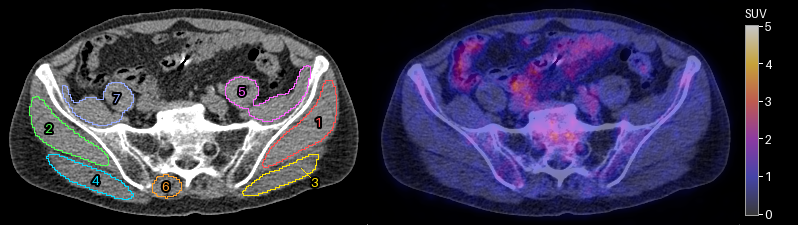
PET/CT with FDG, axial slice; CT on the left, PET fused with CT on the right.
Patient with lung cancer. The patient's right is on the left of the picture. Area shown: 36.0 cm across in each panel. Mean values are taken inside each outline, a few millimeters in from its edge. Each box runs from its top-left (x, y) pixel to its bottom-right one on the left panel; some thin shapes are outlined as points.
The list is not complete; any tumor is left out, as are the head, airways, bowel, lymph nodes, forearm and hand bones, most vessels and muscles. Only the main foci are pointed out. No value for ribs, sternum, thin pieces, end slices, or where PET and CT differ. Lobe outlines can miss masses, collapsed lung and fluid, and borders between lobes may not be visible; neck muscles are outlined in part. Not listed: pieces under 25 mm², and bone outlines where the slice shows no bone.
Pelvic level.
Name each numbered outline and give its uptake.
1: left gluteus medius, mean SUV 0.7
2: right gluteus medius, mean SUV 0.7
3: left gluteus maximus, mean SUV 0.6
4: right gluteus maximus, mean SUV 0.6
5: left iliopsoas muscle, mean SUV 0.8
6: right paraspinal muscles, mean SUV 0.8
7: right iliopsoas muscle, mean SUV 0.7
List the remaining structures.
Left iliac artery: (219, 85) to (224, 93)
Right iliac artery: (139, 91) to (153, 99)
Left iliac vein: (202, 94) to (228, 113); mean SUV 1.6
Right iliac vein: (137, 99) to (155, 112)
Left paraspinal muscles: (194, 177) to (222, 198); mean SUV 0.9
Right gluteus minimus: (43, 91) to (54, 110)
Left iliac bone: outline (317, 56) (324, 57) (328, 64) (319, 76) (312, 101) (267, 146) (250, 178) (231, 187) (229, 179) (251, 133) (251, 122) (272, 125) (292, 113) (308, 92); mean SUV 1.2
Right iliac bone: outline (43, 63) (48, 63) (62, 98) (75, 116) (97, 128) (121, 123) (124, 144) (138, 164) (141, 163) (147, 187) (140, 189) (126, 181) (105, 148) (55, 107) (46, 86) (35, 73); mean SUV 1.2
Sacrum: (122, 105) to (251, 185); mean SUV 1.2